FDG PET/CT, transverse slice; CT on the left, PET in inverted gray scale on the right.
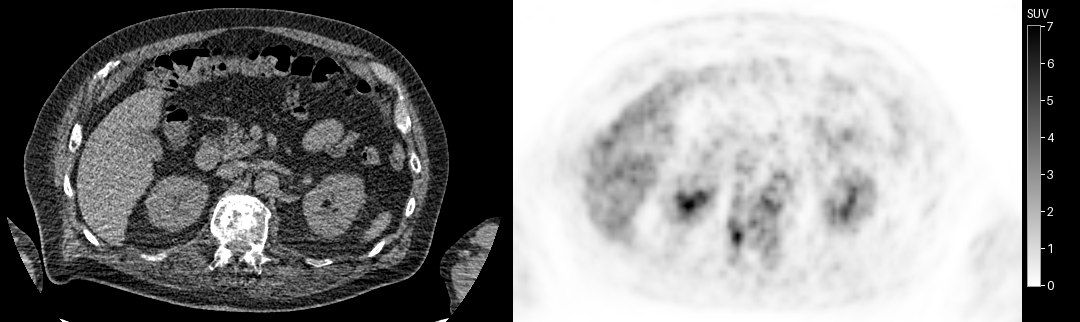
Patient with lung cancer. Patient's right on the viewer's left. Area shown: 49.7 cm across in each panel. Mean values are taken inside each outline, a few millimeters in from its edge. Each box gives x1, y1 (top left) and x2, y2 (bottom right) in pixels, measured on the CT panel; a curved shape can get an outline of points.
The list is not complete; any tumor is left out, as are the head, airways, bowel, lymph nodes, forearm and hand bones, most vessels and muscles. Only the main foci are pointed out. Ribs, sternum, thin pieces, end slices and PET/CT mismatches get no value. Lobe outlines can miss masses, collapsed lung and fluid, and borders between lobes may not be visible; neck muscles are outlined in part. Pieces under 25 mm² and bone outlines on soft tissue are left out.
The slice passes through the abdomen.
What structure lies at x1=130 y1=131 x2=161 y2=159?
Gallbladder, SUVmean about 1.6.
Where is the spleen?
At x1=364 y1=212 x2=391 y2=241.
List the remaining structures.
Right ribs: x1=70 y1=123 x2=82 y2=150 and x1=64 y1=175 x2=71 y2=194 and x1=84 y1=229 x2=97 y2=244 and x1=141 y1=254 x2=164 y2=259
Right kidney: x1=145 y1=175 x2=208 y2=231; SUVmean about 2.6
Aorta: x1=255 y1=171 x2=278 y2=193; SUVmean about 2.3
Liver: x1=76 y1=88 x2=161 y2=245; SUVmean about 2.5
Pancreas: x1=221 y1=123 x2=257 y2=159; SUVmean about 1.1
Left ribs: x1=398 y1=115 x2=409 y2=130 and x1=410 y1=152 x2=420 y2=171 and x1=407 y1=198 x2=414 y2=214 and x1=369 y1=242 x2=383 y2=256 and x1=307 y1=258 x2=332 y2=265
Vertebrae (parts of two levels): x1=211 y1=196 x2=272 y2=273 and x1=222 y1=257 x2=227 y2=264; SUVmean about 2.7 away from the focus
Right deep back muscles: x1=169 y1=257 x2=228 y2=287; SUVmean about 0.7
Left deep back muscles: x1=246 y1=262 x2=326 y2=296; SUVmean about 0.7
Left kidney: x1=302 y1=174 x2=365 y2=236; SUVmean about 2.4
Inferior vena cava: x1=216 y1=160 x2=246 y2=177; SUVmean about 2.2
On PET there is increased uptake at x1=327 y1=188 x2=342 y2=218, in or next to the left kidney (peak SUV 5.2 in this picture). On PET there is increased uptake at x1=164 y1=191 x2=194 y2=215, in or next to the right kidney (peak over SUV 7, where the scale ends).
There is a focus of increased uptake in the spine (peak SUV 6.9 in this picture), at x1=219 y1=226 x2=229 y2=244.